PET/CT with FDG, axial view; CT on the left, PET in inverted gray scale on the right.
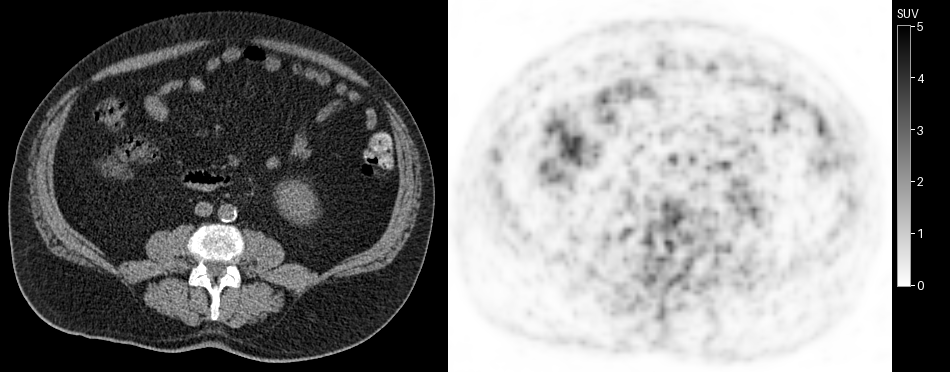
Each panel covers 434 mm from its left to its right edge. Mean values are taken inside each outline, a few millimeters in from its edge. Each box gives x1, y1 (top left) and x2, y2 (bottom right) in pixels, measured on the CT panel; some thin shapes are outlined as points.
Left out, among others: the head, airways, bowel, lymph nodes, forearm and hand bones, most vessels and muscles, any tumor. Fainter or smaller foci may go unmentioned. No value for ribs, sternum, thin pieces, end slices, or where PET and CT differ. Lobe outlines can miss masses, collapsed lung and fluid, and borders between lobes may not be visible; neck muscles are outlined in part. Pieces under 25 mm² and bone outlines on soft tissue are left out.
Abdomen.
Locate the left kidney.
At x1=276 y1=179 x2=316 y2=223.
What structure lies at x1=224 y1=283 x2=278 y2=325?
Left deep back muscles, SUVmean 0.8.
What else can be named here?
Left psoas: x1=245 y1=232 x2=281 y2=269; SUVmean 1.3
Vertebrae (parts of two levels): x1=188 y1=224 x2=243 y2=260 and x1=188 y1=261 x2=206 y2=285 and x1=227 y1=266 x2=239 y2=286 and outline 205,275 209,279 211,289 219,289 225,275 233,279 233,286 225,285 219,289 216,318 211,317 213,295 210,290 206,286 194,285 197,278
Aorta: x1=217 y1=204 x2=236 y2=221; SUVmean 2.6
Inferior vena cava: x1=194 y1=201 x2=212 y2=215
Right deep back muscles: x1=148 y1=281 x2=207 y2=322; SUVmean 1.0
Right psoas: x1=148 y1=226 x2=190 y2=266; SUVmean 1.0